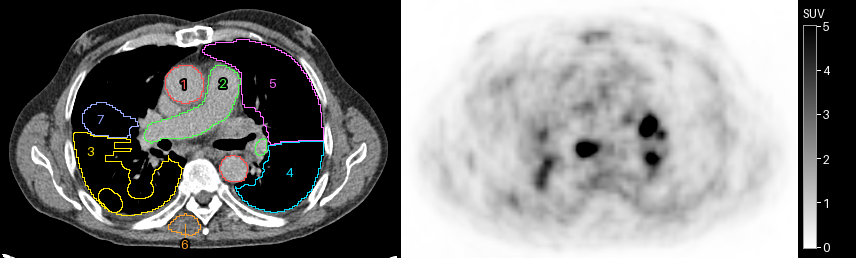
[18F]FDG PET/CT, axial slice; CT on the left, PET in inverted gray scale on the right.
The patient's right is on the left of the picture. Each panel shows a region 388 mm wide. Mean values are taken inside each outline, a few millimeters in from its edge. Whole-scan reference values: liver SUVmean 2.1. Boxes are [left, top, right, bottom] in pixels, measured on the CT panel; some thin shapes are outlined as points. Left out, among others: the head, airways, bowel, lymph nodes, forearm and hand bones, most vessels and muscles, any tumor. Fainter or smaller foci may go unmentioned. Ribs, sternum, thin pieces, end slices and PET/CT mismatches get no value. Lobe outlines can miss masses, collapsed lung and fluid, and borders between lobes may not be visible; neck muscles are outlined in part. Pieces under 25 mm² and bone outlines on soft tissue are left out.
The slice passes through the chest.
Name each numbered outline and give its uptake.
1: aorta, SUVmean 1.5, below the liver
2: pulmonary artery, SUVmean 1.5, below the liver
3: right lower lobe, SUVmean 1.1, below the liver
4: left lower lobe, SUVmean 1.1, below the liver
5: left upper lobe, SUVmean 0.8, well below the liver
6: right deep back muscles, SUVmean 0.8
7: right middle lobe
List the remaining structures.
Right upper lobe: [71, 45, 192, 132]; SUVmean 1.0, below the liver
Left deep back muscles: [210, 215, 244, 235]; SUVmean 0.8
Left scapula: outline 363,144 366,147 364,157 350,168 347,179 341,188 321,204 323,198 330,195 343,183 347,174 347,159
Right scapula: outline 33,147 48,160 52,176 62,192 77,202 80,208 60,194 54,186 49,170 32,159
Sternum: [176, 26, 212, 46]
Vertebrae (parts of two levels): [182, 160, 222, 194] and [209, 197, 221, 206] and [188, 198, 196, 206] and [186, 206, 219, 223]
Right ribs: [118, 42, 132, 51] and [65, 73, 84, 118] and [65, 142, 75, 175] and outline 179,190 184,194 185,201 163,224 133,228 134,224 156,215 171,204 and [79, 192, 107, 223]
Left ribs: [253, 35, 261, 40] and [302, 59, 326, 104] and [324, 127, 332, 155] and [305, 175, 326, 211] and outline 225,189 248,209 283,219 283,223 268,226 245,221 222,198
A focus of increased uptake lies in the chest, left of the midline, next to the left upper lobe, at [237, 111, 265, 140]; peak above SUV 5, the top of the scale. A focus of increased uptake lies in the chest, near the midline, next to the pulmonary artery, at [174, 141, 201, 159]; peak above SUV 5, the top of the scale. A focus of increased uptake lies in the chest, left of the midline, next to the aorta and the left lower lobe, at [242, 148, 260, 175]; peak above SUV 5, the top of the scale. Focal uptake in the right lung field, in or next to the right lower lobe, at [134, 155, 156, 189]: peak SUV 4.6 in this picture. A focus of increased uptake lies in the chest, right of the midline, next to the pulmonary artery, at [136, 130, 141, 142]; peak SUV 3.4 in this picture.